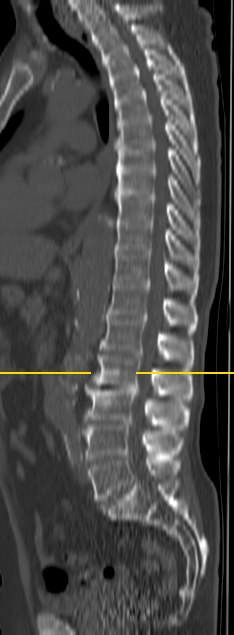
The yellow line on this side view shows where the following axial slice lies.
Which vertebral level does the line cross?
Level: L2.
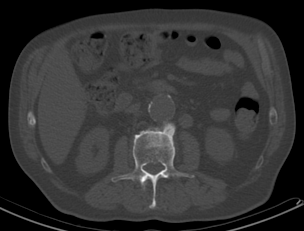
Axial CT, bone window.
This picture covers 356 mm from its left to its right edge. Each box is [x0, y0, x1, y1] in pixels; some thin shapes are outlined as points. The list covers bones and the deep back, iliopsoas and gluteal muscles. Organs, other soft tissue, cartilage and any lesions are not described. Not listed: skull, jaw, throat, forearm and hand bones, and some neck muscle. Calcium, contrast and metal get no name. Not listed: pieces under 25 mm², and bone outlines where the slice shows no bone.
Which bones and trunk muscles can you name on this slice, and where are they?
Labeled structures:
L2: outline 153,127 168,127 173,131 172,166 177,172 192,177 159,177 155,182 155,205 150,207 153,184 149,178 142,182 130,178 113,181 112,178 134,171 135,135
Left rib 10: [269, 108, 276, 123]
Left rib 11: [256, 156, 262, 168]
Right rib 10: [28, 114, 34, 126]
Left paraspinal muscles: [160, 179, 221, 211]
Right paraspinal muscles: [89, 182, 150, 210]
Left psoas muscle: [181, 134, 197, 169]
Right psoas muscle: [114, 139, 128, 171]